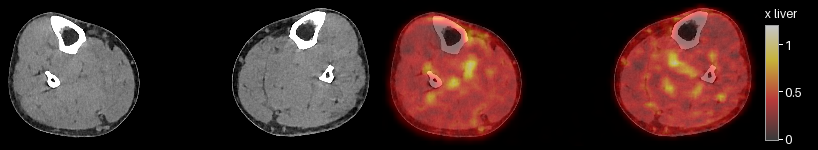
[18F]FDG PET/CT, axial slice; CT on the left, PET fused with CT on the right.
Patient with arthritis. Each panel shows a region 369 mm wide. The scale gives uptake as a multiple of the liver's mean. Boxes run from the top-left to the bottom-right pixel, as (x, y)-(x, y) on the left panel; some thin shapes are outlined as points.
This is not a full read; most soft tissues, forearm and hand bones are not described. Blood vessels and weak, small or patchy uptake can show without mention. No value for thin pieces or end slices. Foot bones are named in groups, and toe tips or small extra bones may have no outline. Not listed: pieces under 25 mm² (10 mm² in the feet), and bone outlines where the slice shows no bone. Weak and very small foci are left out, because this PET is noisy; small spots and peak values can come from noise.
Lower legs.
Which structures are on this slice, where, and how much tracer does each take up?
Outlined structures:
- Left fibula: (320, 65)-(333, 83)
- Right fibula: (45, 72)-(60, 88)
- Left tibia: (290, 10)-(326, 49); about 0.1 x liver
- Right tibia: (50, 15)-(86, 54); about 0.2 x liver